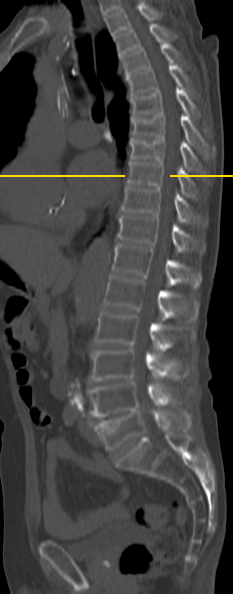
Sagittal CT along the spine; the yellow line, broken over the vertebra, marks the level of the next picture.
The line runs through the body of T9.
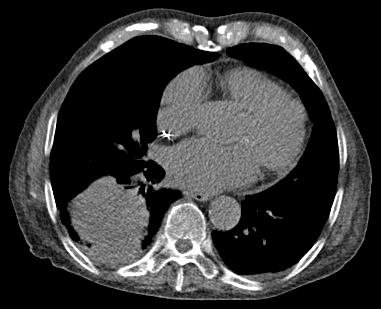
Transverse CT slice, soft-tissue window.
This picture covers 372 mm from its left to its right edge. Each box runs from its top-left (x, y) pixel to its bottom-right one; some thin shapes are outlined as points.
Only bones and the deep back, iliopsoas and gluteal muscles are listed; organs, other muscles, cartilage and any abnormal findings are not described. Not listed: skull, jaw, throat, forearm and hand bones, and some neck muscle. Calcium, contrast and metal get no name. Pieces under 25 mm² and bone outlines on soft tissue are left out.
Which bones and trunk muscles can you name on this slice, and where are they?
Part of T8 at (177, 268) to (182, 288). The T9 vertebra is at (151, 203) to (214, 278). The left 5th rib is at (303, 59) to (321, 87). Left 6th rib at (337, 128) to (345, 165). The left 7th rib is at (329, 189) to (342, 225). Left 8th rib: outline (319, 242) (322, 242) (322, 245) (316, 255) (299, 272) (283, 279) (294, 270) (295, 266) (309, 252) (309, 249). The left 9th rib is at (222, 268) to (257, 288) and (205, 241) to (211, 253). Right 6th rib: (45, 114) to (56, 155). The right 7th rib is at (46, 183) to (56, 222). Right 8th rib: outline (65, 240) (70, 242) (91, 263) (97, 273) (80, 264) (69, 253). Right 9th rib: outline (160, 239) (162, 242) (153, 253) (148, 269) (142, 275) (116, 273) (119, 269) (145, 257). Sternum at (199, 35) to (220, 50). Left deep back muscles at (185, 268) to (221, 290). Right deep back muscles: (143, 266) to (174, 285).